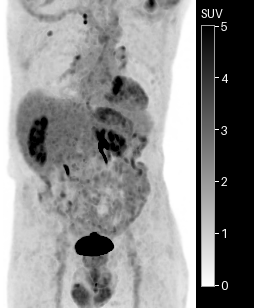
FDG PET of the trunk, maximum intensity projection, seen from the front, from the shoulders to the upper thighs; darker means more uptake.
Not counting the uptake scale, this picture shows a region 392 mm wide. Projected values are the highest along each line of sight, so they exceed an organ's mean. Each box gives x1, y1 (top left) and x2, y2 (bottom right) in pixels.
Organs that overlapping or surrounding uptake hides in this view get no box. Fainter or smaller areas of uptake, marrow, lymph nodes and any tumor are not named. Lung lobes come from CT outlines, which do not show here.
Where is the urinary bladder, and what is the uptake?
At x1=74 y1=231 x2=115 y2=257; peak over SUV 5, where the scale ends.
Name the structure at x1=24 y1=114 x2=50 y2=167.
Right kidney, peak over SUV 5, where the scale ends.
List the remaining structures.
Liver: x1=15 y1=94 x2=130 y2=176; projected value about SUV 2.7
Left kidney: x1=90 y1=127 x2=129 y2=160; peak over SUV 5, where the scale ends
Heart: x1=75 y1=68 x2=149 y2=118; peak over SUV 5, where the scale ends
Focal uptake at the level of the lower neck or upper chest, 11 cm left of the midline, at x1=147 y1=0 x2=155 y2=8: peak over SUV 5, where the scale ends.
Further areas of uptake project over the abdomen or pelvis at x1=63 y1=164 x2=69 y2=176; peak over SUV 5, where the scale ends.